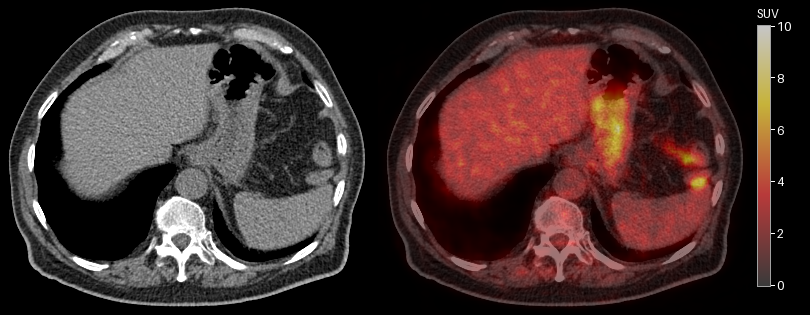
[18F]FDG PET/CT, transverse slice; left: CT; right: fused PET/CT.
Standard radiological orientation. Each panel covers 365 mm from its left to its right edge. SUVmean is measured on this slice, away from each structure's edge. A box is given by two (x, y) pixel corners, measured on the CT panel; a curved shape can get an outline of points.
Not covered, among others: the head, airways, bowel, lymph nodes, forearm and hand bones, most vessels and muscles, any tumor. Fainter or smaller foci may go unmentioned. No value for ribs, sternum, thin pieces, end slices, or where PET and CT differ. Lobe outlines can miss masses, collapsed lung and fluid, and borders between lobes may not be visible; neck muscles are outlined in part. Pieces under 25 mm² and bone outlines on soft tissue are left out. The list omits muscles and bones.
Lower chest and upper abdomen.
Liver (61, 44)-(220, 195): SUVmean 3.1. Left lower lobe at outline (215, 204) (226, 229) (243, 247) (266, 253) (294, 247) (311, 239) (310, 243) (280, 257) (244, 260) (221, 241) (215, 229). The right lower lobe is at outline (67, 88) (72, 89) (63, 96) (54, 117) (51, 166) (72, 196) (80, 201) (105, 201) (143, 171) (163, 165) (173, 167) (173, 175) (157, 193) (145, 236) (123, 257) (114, 260) (83, 257) (64, 246) (40, 204) (35, 150) (41, 122), SUVmean 0.6. Right middle lobe at (69, 64)-(106, 87). Spleen (234, 184)-(331, 249): SUVmean 2.3. Stomach (190, 44)-(270, 183): SUVmean 3.4; within 1 cm of its outline or inside it: peak SUV 8.7 in this picture. Aorta, (175, 168)-(206, 198), SUVmean 2.1. Inferior vena cava: (141, 153)-(166, 166).
There is a focus of increased uptake in the lower chest or upper abdomen, left of the midline (peak SUV 7.4 in this picture), at (293, 150)-(319, 164).
Further areas of uptake in the abdomen or pelvis: (312, 176)-(329, 189); peak SUV 7.7 in this picture.